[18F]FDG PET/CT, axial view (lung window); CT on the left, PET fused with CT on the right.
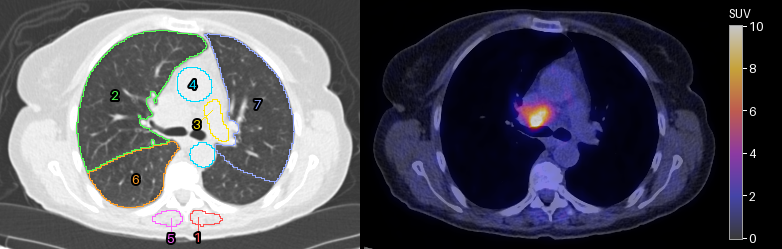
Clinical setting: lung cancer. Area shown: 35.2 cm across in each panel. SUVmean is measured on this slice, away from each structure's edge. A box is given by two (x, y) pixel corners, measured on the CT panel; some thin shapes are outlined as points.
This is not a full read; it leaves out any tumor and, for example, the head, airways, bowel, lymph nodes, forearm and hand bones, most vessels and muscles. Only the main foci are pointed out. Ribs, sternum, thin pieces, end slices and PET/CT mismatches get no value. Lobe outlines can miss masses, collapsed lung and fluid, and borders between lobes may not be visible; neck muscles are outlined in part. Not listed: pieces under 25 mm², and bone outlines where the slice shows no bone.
Chest.
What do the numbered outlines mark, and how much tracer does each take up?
1: left paraspinal muscles, mean SUV 1.7
2: upper lobe of the right lung, mean SUV 0.3
3: pulmonary artery, mean SUV 1.7
4: aorta, mean SUV 1.8
5: right paraspinal muscles, mean SUV 1.6
6: lower lobe of the right lung, mean SUV 0.4
7: upper lobe of the left lung, mean SUV 0.3
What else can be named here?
Lower lobe of the left lung: (201, 154)-(273, 204); mean SUV 0.4
Left scapula: (275, 155)-(317, 207)
Right scapula: (48, 161)-(97, 211)
Sternum: (167, 18)-(197, 32)
Vertebrae (parts of two levels): (166, 162)-(197, 189) and (187, 194)-(202, 204) and (170, 198)-(179, 204) and (167, 202)-(202, 220)
Right ribs: (89, 37)-(117, 70) and (70, 108)-(77, 129) and (73, 153)-(80, 172) and (89, 187)-(103, 207) and (134, 188)-(169, 215)
Left ribs: (258, 51)-(282, 78) and (294, 114)-(300, 135) and (287, 153)-(296, 170) and outline (197, 186) (214, 200) (237, 210) (222, 212) (212, 208) (197, 195) (195, 191) and (261, 188)-(277, 207)
There is a focus of increased uptake in the chest, near the midline, next to the upper lobe of the right lung (peak above the display maximum of SUV 10), at (151, 100)-(191, 131).